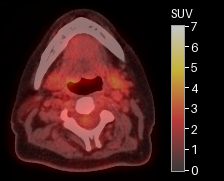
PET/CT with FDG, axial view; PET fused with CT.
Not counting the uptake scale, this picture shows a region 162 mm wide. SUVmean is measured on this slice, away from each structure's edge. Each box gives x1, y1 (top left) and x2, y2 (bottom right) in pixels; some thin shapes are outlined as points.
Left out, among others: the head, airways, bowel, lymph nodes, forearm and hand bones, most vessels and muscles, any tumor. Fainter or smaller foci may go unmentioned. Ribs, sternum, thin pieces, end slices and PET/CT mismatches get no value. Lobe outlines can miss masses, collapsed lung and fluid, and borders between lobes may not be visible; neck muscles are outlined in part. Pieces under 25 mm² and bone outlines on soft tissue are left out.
Level of the upper cervical spine.
Cervical vertebrae (parts of two levels) at x1=76 y1=97 x2=94 y2=113 and outline 64,110 68,119 88,131 94,130 101,123 101,116 109,117 111,120 103,125 97,136 100,146 96,146 95,139 90,138 91,149 85,149 87,145 84,139 65,126 61,115 and x1=101 y1=111 x2=112 y2=120.